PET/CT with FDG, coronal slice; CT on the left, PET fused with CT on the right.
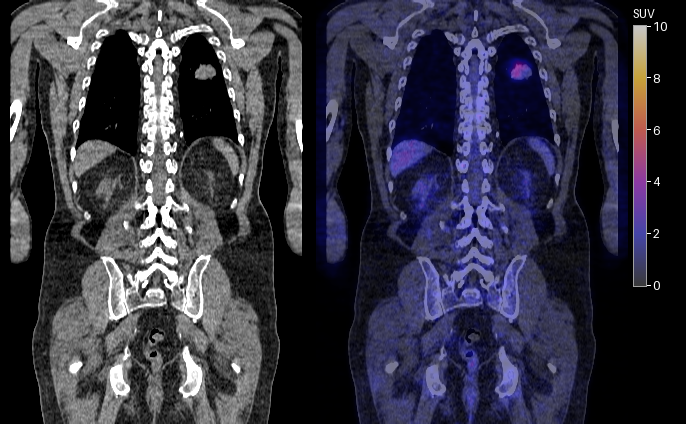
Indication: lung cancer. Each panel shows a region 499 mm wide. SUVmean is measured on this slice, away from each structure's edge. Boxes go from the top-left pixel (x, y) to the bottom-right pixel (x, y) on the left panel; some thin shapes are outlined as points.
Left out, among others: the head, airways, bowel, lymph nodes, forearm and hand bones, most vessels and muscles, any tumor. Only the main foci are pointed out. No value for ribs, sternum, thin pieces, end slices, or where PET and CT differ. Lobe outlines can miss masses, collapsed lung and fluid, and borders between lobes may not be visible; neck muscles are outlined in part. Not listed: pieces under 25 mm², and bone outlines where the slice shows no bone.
The plane lies in the back part of the trunk.
Left kidney: (208, 171) to (213, 183). The right kidney is at (96, 178) to (114, 200). Liver, (74, 141) to (115, 175), SUVmean 2.3. The left lower lobe is at (178, 41) to (236, 143), SUVmean 0.6. The right lower lobe is at (77, 60) to (139, 153), SUVmean 0.6. Left upper lobe at outline (194, 34) (198, 34) (205, 39) (212, 50) (204, 42) (200, 42) (199, 40) (190, 42) (185, 46) (188, 38) (190, 36) (193, 36). Right upper lobe (96, 30) to (135, 65): SUVmean 0.6. Spleen, (213, 137) to (238, 173), SUVmean 1.5. Left deep back muscles (171, 233) to (195, 260) and (161, 8) to (180, 37): SUVmean 0.8. Right deep back muscles, (135, 6) to (156, 38) and (126, 246) to (145, 260) and (130, 266) to (135, 269), SUVmean 0.8. The left gluteus maximus is at (218, 300) to (259, 423), SUVmean 0.6. Right gluteus maximus (51, 298) to (88, 367) and (58, 375) to (95, 423): SUVmean 0.8. Left gluteus medius, (204, 261) to (231, 333), SUVmean 0.7. The right gluteus medius is at (82, 259) to (107, 320), SUVmean 0.9. The left ilium is at (183, 255) to (209, 320), SUVmean 1.6. Left ischium (179, 345) to (201, 397): SUVmean 1.5. Right ilium, (101, 255) to (126, 320), SUVmean 1.4. Right ischium, (110, 362) to (129, 395), SUVmean 1.1. Right hip bone: (122, 347) to (128, 359). Sacrum (124, 274) to (165, 312) and (164, 276) to (185, 310): SUVmean 1.5. Left femur at (232, 364) to (238, 372). Right femur: (69, 362) to (80, 374). The left humerus is at (296, 118) to (301, 140). Right humerus (9, 98) to (20, 132): SUVmean 0.5. Left scapula, outline (198, 0) (206, 0) (204, 5) (207, 8) (220, 13) (231, 30) (231, 37) (242, 39) (243, 44) (240, 48) (233, 48) (228, 26) (218, 16) (206, 8) (200, 7) (197, 3), SUVmean 0.6. Right scapula, outline (94, 0) (114, 0) (116, 5) (95, 16) (82, 28) (81, 40) (76, 50) (68, 44) (67, 39) (77, 38) (82, 24) (89, 17) (92, 17) (98, 11) (103, 11) (106, 7) (104, 3), SUVmean 0.7. Vertebrae (parts of 16 levels), (158, 11) to (160, 20) and (155, 28) to (160, 37) and (170, 32) to (176, 42) and (140, 34) to (147, 44) and (149, 39) to (167, 50) and (145, 51) to (154, 61) and (161, 51) to (171, 59) and (147, 62) to (152, 74) and (163, 62) to (166, 74) and (147, 83) to (154, 95) and (161, 83) to (167, 95) and (147, 98) to (156, 110) and (159, 98) to (168, 112) and (147, 113) to (170, 127) and (147, 128) to (156, 142) and (160, 128) to (168, 140) and (146, 143) to (154, 155) and (163, 143) to (170, 153) and (145, 159) to (151, 172) and (166, 159) to (170, 172) and (166, 178) to (172, 190) and (145, 180) to (151, 190) and outline (169, 195) (174, 203) (180, 206) (184, 203) (187, 209) (175, 209) (174, 211) (171, 207) (168, 210) (168, 226) (166, 226) (162, 220) (160, 210) (161, 206) (166, 203) and (135, 197) to (156, 226) and (141, 218) to (147, 228) and (169, 218) to (175, 228) and (124, 221) to (128, 228) and (144, 227) to (170, 247) and (185, 227) to (190, 232) and (139, 240) to (143, 247) and (171, 240) to (175, 247) and (145, 248) to (173, 264) and (174, 259) to (177, 264) and outline (155, 263) (157, 265) (165, 266) (168, 270) (173, 270) (175, 272) (173, 277) (169, 277) (168, 279) (166, 272) (160, 269) (157, 265) (146, 277) (141, 277) (141, 270) (147, 270), SUVmean 1.6. The right ribs are at (96, 30) to (107, 38) and (129, 34) to (138, 42) and (91, 41) to (99, 52) and (138, 47) to (144, 55) and (87, 58) to (95, 68) and (142, 62) to (146, 72) and (144, 75) to (147, 87) and (82, 77) to (89, 89) and (144, 92) to (147, 102) and (79, 98) to (84, 110) and (143, 105) to (147, 117) and (73, 120) to (78, 132) and (142, 124) to (146, 132) and (141, 144) to (145, 151) and (70, 146) to (74, 160) and (140, 159) to (143, 170) and (72, 182) to (75, 192) and (84, 212) to (89, 219). Left ribs: (177, 24) to (212, 38) and (209, 38) to (219, 46) and (172, 47) to (178, 55) and (218, 51) to (225, 61) and (168, 62) to (174, 72) and (223, 69) to (229, 80) and (167, 77) to (171, 87) and (228, 88) to (234, 100) and (168, 92) to (171, 100) and (169, 107) to (172, 117) and (235, 111) to (239, 121) and (170, 124) to (174, 132) and (238, 135) to (243, 145) and (171, 143) to (175, 151) and (172, 159) to (176, 172) and (239, 174) to (243, 185) and (230, 199) to (235, 207).
Focal uptake in the chest, left of the midline, at (197, 62) to (206, 76): peak SUV 4.2 in this picture.